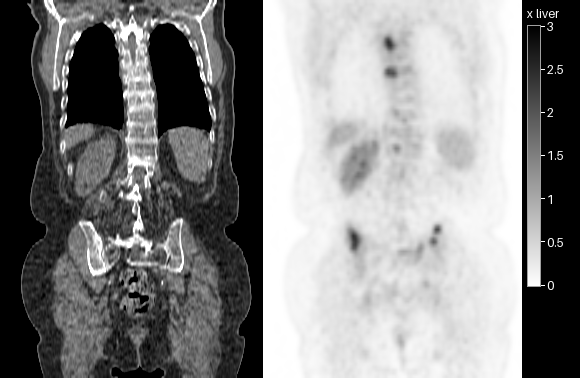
18F-FDG PET/CT, coronal view; left: CT; right: PET, darker meaning more uptake.
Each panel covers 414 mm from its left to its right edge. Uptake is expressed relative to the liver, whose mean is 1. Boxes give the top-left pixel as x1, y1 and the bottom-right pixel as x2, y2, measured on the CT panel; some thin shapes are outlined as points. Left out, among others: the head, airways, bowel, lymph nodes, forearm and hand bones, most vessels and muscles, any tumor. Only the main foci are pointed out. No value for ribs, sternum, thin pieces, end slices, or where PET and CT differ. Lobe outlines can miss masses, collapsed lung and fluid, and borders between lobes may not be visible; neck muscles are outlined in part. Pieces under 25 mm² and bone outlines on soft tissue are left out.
The plane lies in the back part of the trunk.
Anatomy and uptake:
Right kidney: x1=75 y1=137 x2=115 y2=196; about 1.3 x liver
Liver: x1=65 y1=125 x2=94 y2=149; here 0.9 times the whole liver's mean
Lower lobe of the left lung: x1=149 y1=28 x2=210 y2=136; about 0.2 x liver
Lower lobe of the right lung: x1=65 y1=47 x2=123 y2=127; about 0.3 x liver
Upper lobe of the left lung: x1=158 y1=25 x2=179 y2=33
Upper lobe of the right lung: x1=68 y1=25 x2=113 y2=86; about 0.3 x liver
Spleen: x1=168 y1=128 x2=208 y2=183; about 0.7 x liver
Left paraspinal muscles: x1=142 y1=191 x2=172 y2=233 and x1=135 y1=9 x2=152 y2=24; about 0.3 x liver
Right paraspinal muscles: x1=101 y1=203 x2=128 y2=233 and x1=112 y1=9 x2=129 y2=24; about 0.4 x liver
Left gluteus maximus: x1=171 y1=256 x2=222 y2=377; about 0.3 x liver
Right gluteus maximus: x1=54 y1=256 x2=106 y2=377; about 0.3 x liver
Left gluteus medius: x1=182 y1=225 x2=202 y2=261; about 0.3 x liver
Right gluteus medius: x1=67 y1=225 x2=86 y2=271; about 0.3 x liver
Right psoas muscle: x1=116 y1=162 x2=123 y2=177
Left iliac bone: x1=166 y1=219 x2=183 y2=271; about 0.9 x liver
Right iliac bone: x1=79 y1=222 x2=105 y2=274; about 0.8 x liver away from the focus
Sacrum: x1=102 y1=234 x2=168 y2=268; about 0.6 x liver
Left scapula: outline 209,0 215,0 215,5 203,16 201,27 210,62 211,80 208,80 207,77 208,59 206,58 205,44 199,22 195,21 194,18 189,18 189,16 201,16
Right scapula: outline 44,0 52,0 55,11 58,12 62,19 75,19 76,16 83,16 78,21 65,21 61,25 55,59 55,71 58,78 58,86 55,87 55,90 54,62 59,25 46,8; about 0.4 x liver
Vertebrae (parts of 16 levels): x1=130 y1=6 x2=133 y2=11 and x1=129 y1=16 x2=135 y2=24 and x1=114 y1=19 x2=141 y2=33 and x1=143 y1=19 x2=151 y2=27 and x1=121 y1=31 x2=128 y2=43 and x1=135 y1=31 x2=141 y2=46 and x1=123 y1=50 x2=131 y2=65 and x1=135 y1=50 x2=144 y2=61 and x1=125 y1=62 x2=148 y2=77 and x1=127 y1=78 x2=150 y2=93 and x1=127 y1=91 x2=153 y2=108 and x1=127 y1=106 x2=155 y2=124 and x1=125 y1=125 x2=156 y2=140 and x1=127 y1=144 x2=156 y2=161 and x1=128 y1=159 x2=154 y2=177 and x1=117 y1=175 x2=131 y2=186 and x1=145 y1=175 x2=150 y2=186 and x1=127 y1=184 x2=141 y2=199 and x1=101 y1=191 x2=106 y2=199 and x1=119 y1=191 x2=122 y2=196 and x1=132 y1=200 x2=139 y2=218 and x1=135 y1=216 x2=141 y2=227 and x1=133 y1=225 x2=138 y2=236; about 0.8 x liver away from the focus
Right ribs: x1=105 y1=22 x2=113 y2=27 and x1=70 y1=31 x2=79 y2=43 and x1=115 y1=31 x2=119 y2=40 and x1=119 y1=44 x2=122 y2=52 and x1=65 y1=50 x2=72 y2=61 and x1=62 y1=66 x2=67 y2=77 and x1=62 y1=81 x2=67 y2=90 and x1=123 y1=91 x2=126 y2=96 and x1=62 y1=97 x2=67 y2=108 and x1=60 y1=116 x2=66 y2=127 and x1=60 y1=141 x2=64 y2=152 and x1=68 y1=166 x2=71 y2=174
Left ribs: x1=151 y1=19 x2=163 y2=24 and x1=176 y1=25 x2=189 y2=33 and x1=145 y1=31 x2=149 y2=40 and x1=189 y1=41 x2=197 y2=49 and x1=197 y1=56 x2=202 y2=68 and x1=200 y1=72 x2=205 y2=83 and x1=205 y1=87 x2=211 y2=99 and x1=209 y1=106 x2=215 y2=121 and x1=210 y1=131 x2=213 y2=140 and x1=208 y1=162 x2=211 y2=168
A focus of increased uptake lies in the chest, near the midline, next to the spine and a right rib, at x1=121 y1=37 x2=132 y2=49; up to 2.4 x liver. There is a focus of increased uptake in the right iliac bone (up to 2.4 x liver), at x1=89 y1=234 x2=94 y2=246. Focal uptake at the edge of the spine, at x1=122 y1=69 x2=130 y2=77: up to 2.1 x liver. Uptake next to a vertebra can come from degenerative change or muscle, though infection, inflammation or a tumor can look alike.